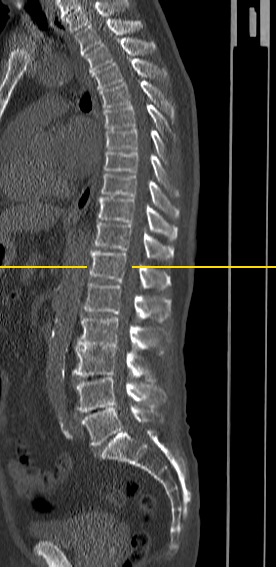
The yellow line on this side view shows where the following axial slice lies.
The slice is at T12.
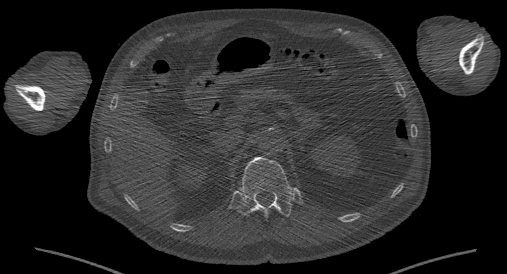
Axial CT, bone window.
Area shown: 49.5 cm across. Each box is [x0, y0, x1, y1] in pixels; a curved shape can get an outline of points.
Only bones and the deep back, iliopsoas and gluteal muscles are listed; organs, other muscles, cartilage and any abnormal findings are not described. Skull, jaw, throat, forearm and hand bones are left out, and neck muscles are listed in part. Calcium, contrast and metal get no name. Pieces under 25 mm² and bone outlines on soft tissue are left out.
Structures:
- T12 vertebra: [239, 157, 290, 216]
- Left 8th rib: [396, 82, 405, 96]
- Left 9th rib: [411, 124, 416, 138]
- Left 10th rib: [391, 184, 403, 197]
- Left 11th rib: [339, 212, 360, 221]
- Left 12th rib: [292, 188, 301, 202]
- Right 8th rib: [111, 94, 117, 108]
- Right 9th rib: [104, 139, 111, 152]
- Right 10th rib: [124, 194, 139, 209]
- Right 11th rib: [171, 224, 192, 230]
- Right 12th rib: [230, 191, 241, 206]
- Left humerus: [458, 34, 484, 74]
- Right humerus: [14, 84, 46, 111]
- Left deep back muscles: [272, 211, 336, 243]
- Right deep back muscles: [195, 216, 261, 244]